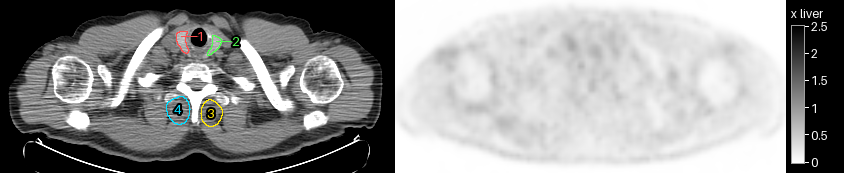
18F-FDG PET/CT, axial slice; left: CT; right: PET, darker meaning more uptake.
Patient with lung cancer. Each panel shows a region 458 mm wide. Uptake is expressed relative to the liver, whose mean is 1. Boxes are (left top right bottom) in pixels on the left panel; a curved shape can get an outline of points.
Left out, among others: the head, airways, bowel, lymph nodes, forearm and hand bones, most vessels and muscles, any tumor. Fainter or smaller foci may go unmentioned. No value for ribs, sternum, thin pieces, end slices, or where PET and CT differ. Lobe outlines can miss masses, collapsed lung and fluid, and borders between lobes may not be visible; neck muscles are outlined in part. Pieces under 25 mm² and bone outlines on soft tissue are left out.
Level of the thoracic inlet.
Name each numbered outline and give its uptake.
1: right thyroid lobe
2: left thyroid lobe
3: left deep back muscles, mean uptake 0.3 times the liver's
4: right deep back muscles, mean uptake 0.4 times the liver's
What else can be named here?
Left clavicle: outline 240,41 245,41 254,50 271,82 284,97 292,101 291,109 282,111 273,105 250,59 240,46; mean uptake 0.3 times the liver's
Right clavicle: outline 157,29 161,30 160,34 141,59 121,101 114,106 106,103 105,98 120,89 141,43
Left humerus: (300 57 342 103); mean uptake 0.1 times the liver's
Right humerus: (52 57 93 103); mean uptake 0.2 times the liver's
Left scapula: (305 110 326 127) and (282 68 293 83); mean uptake 0.3 times the liver's
Right scapula: (66 109 88 127) and (99 67 109 83) and (87 90 100 101); mean uptake 0.3 times the liver's
Vertebrae (parts of two levels): (181 63 211 81) and (179 84 187 87) and (205 85 214 88) and outline 177,86 188,88 193,92 199,92 204,88 215,88 212,93 205,95 199,102 196,121 191,119 193,108 189,97 and (165 93 176 101) and (216 93 228 104); mean uptake 0.5 times the liver's
Right rib: (139 74 160 86)
Left ribs: (232 78 252 90) and (232 98 236 102)